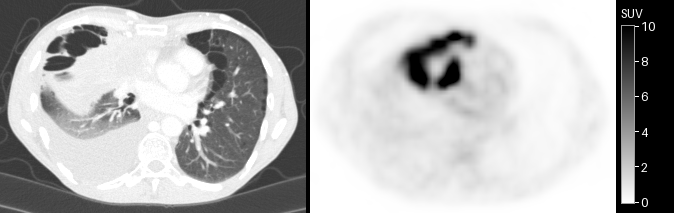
18F-FDG PET/CT, axial view (lung window); CT on the left, PET in inverted gray scale on the right.
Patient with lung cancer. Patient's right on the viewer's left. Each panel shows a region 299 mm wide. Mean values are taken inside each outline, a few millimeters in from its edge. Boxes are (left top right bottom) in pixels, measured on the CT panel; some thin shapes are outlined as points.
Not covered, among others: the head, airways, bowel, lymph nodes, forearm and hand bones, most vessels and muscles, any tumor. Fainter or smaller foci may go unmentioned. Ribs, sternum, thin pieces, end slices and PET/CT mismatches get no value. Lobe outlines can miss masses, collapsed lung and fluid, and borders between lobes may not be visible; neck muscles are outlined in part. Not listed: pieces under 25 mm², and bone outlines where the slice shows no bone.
Thoracic level.
On this slice:
Left lower lobe: (175 120 248 183); SUVmean 0.5
Right lower lobe: (41 87 140 175); SUVmean 1.1
Right middle lobe: (79 67 115 104) and (73 170 114 180)
Left upper lobe: (185 30 266 158); SUVmean 0.3
Right upper lobe: (44 25 106 93); SUVmean 0.7
Left atrium: (141 82 191 110); SUVmean 2.0
Right atrium: (145 54 154 70)
Aorta: (156 62 186 89) and (161 116 181 135); SUVmean 1.5
Junction of the right ventricular outflow tract and the main pulmonary artery: (175 48 203 72)
Left deep back muscles: (159 181 195 200); SUVmean 0.7
Right deep back muscles: (115 181 151 196); SUVmean 0.6
Left scapula: (273 120 285 137)
Right scapula: (22 121 30 130)
Sternum: (135 24 167 35)
Vertebrae (parts of two levels): (125 133 184 186) and (153 179 158 189); SUVmean 1.6
Right ribs: (59 16 86 29) and (30 51 40 69) and (31 93 37 110) and (39 127 47 147) and (58 164 75 183) and (98 172 130 189)
Left ribs: (213 22 238 32) and (262 57 271 75) and (267 94 272 109) and (261 120 266 138) and (241 151 257 176) and (172 160 221 190)